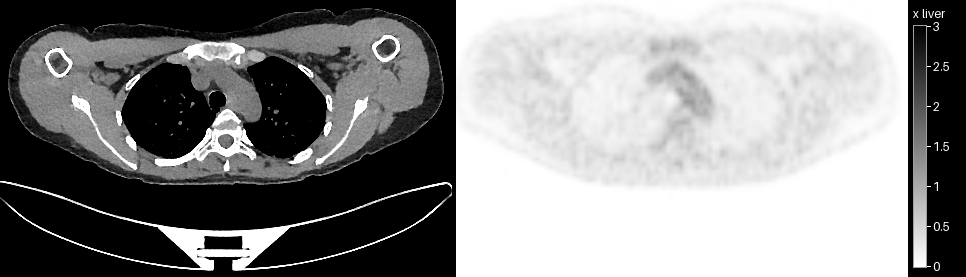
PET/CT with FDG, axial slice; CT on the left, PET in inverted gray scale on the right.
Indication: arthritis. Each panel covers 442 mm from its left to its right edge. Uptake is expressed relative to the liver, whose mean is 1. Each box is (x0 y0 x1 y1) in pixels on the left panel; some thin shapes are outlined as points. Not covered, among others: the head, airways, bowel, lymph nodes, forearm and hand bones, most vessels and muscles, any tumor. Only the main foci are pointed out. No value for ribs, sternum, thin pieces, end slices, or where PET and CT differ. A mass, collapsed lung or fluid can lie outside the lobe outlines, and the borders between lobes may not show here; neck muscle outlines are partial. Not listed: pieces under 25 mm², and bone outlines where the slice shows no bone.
Chest.
Anatomy and uptake:
- Left lower lobe: (246 128 302 158)
- Left upper lobe: (246 56 326 149); mean uptake 0.2 times the liver's
- Right upper lobe: (121 62 215 158); mean uptake 0.2 times the liver's
- Aorta: (217 72 261 121); mean uptake 0.8 times the liver's
- Left deep back muscles: (230 154 258 172); mean uptake 0.4 times the liver's
- Right deep back muscles: (191 154 221 172); mean uptake 0.4 times the liver's
- Left humerus: (372 35 399 61); mean uptake 0.3 times the liver's
- Right humerus: (45 47 72 77); mean uptake 0.3 times the liver's
- Left scapula: outline 365,99 367,106 354,122 344,143 322,163 317,163 317,159 328,155 348,134 354,117 355,104
- Right scapula: outline 73,96 89,104 90,115 101,137 125,161 135,164 135,169 120,160 103,143 90,119 74,106
- Sternum: (194 42 241 59)
- Vertebrae (parts of two levels): (213 110 240 127) and outline 238,128 241,143 254,151 254,159 243,152 224,155 215,150 201,159 196,158 215,131 235,131 and (224 159 229 170)
- Right ribs: (125 76 138 90) and (116 111 121 124) and outline 208,129 211,130 209,140 192,158 180,164 166,166 156,163 159,159 173,159 189,153 203,139 and (127 137 137 150)
- Left ribs: (299 65 312 76) and (325 96 331 110) and (324 122 331 135) and (241 130 253 147) and (288 150 311 163)